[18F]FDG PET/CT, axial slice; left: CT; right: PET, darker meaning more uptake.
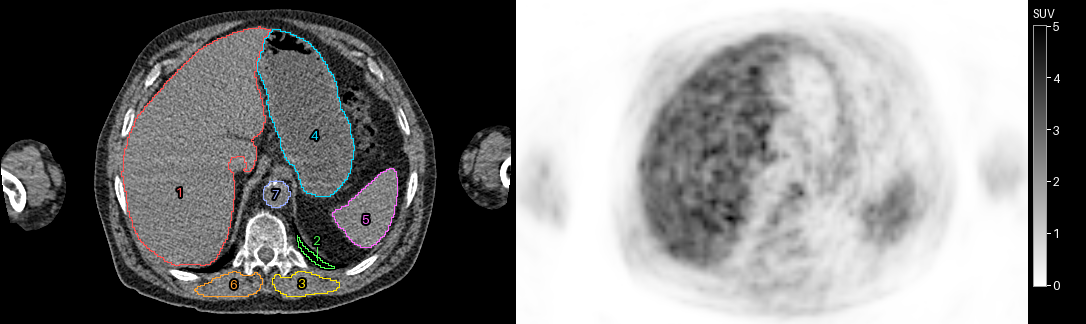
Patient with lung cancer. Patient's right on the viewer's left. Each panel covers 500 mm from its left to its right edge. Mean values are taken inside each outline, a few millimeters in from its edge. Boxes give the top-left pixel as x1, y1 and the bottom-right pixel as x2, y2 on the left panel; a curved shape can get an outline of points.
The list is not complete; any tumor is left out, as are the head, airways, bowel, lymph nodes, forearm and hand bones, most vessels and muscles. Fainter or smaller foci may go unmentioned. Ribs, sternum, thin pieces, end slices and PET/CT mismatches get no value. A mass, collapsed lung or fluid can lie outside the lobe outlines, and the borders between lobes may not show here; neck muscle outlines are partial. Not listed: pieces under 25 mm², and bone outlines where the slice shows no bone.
Lower chest and upper abdomen.
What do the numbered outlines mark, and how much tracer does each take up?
1: liver, SUVmean about 2.9
2: left lower lobe
3: left deep back muscles, SUVmean about 0.9
4: stomach, SUVmean about 1.1
5: spleen, SUVmean about 2.1
6: right deep back muscles, SUVmean about 1.1
7: aorta, SUVmean about 2.3
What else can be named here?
Right lower lobe: x1=212 y1=254 x2=231 y2=270
Inferior vena cava: x1=229 y1=157 x2=245 y2=171
Left humerus: x1=500 y1=160 x2=511 y2=186
Right humerus: x1=2 y1=170 x2=25 y2=212; SUVmean about 0.8
Vertebra: x1=244 y1=211 x2=290 y2=274; SUVmean about 1.5
Right ribs: x1=123 y1=109 x2=134 y2=134 and x1=115 y1=175 x2=123 y2=210 and x1=233 y1=250 x2=243 y2=265 and x1=169 y1=269 x2=196 y2=279
Left ribs: x1=398 y1=109 x2=408 y2=133 and x1=408 y1=171 x2=416 y2=204 and x1=288 y1=247 x2=307 y2=267 and x1=348 y1=254 x2=377 y2=274